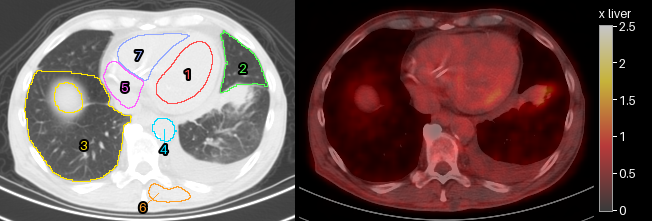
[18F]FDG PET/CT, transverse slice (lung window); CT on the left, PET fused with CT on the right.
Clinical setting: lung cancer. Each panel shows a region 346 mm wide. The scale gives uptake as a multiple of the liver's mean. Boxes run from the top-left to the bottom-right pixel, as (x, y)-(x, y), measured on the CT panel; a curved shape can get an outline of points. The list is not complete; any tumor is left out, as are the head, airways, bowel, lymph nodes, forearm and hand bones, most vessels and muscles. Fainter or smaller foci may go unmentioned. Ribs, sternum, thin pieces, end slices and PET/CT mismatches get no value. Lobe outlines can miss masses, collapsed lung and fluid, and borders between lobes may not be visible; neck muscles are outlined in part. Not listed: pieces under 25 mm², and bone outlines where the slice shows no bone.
Thoracic level.
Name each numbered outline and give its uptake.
1: left ventricle, mean uptake 0.7 times the liver's
2: left upper lobe, mean uptake 0.2 times the liver's
3: right lower lobe, mean uptake 0.3 times the liver's
4: aorta, mean uptake 0.7 times the liver's
5: right atrium, mean uptake 0.7 times the liver's
6: left deep back muscles, mean uptake 0.4 times the liver's
7: right ventricle, mean uptake 0.7 times the liver's
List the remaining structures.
Left lower lobe: (178, 84)-(269, 165); mean uptake 0.4 times the liver's
Right middle lobe: (37, 29)-(113, 76); mean uptake 0.2 times the liver's
Myocardium: outline (196, 34) (205, 35) (215, 43) (220, 57) (218, 75) (210, 93) (199, 104) (187, 109) (175, 109) (169, 104) (181, 103) (194, 97) (206, 84) (213, 64) (210, 46) (202, 40) (185, 46) (157, 79) (156, 95) (152, 93) (148, 80) (154, 67) (174, 46); mean uptake 0.7 times the liver's
Inferior vena cava: (115, 100)-(140, 113)
Right deep back muscles: (99, 183)-(140, 202); mean uptake 0.5 times the liver's
Sternum: (142, 24)-(153, 29)
Vertebrae (parts of two levels): (116, 132)-(171, 187) and (142, 191)-(146, 201); mean uptake 0.7 times the liver's
Right ribs: (44, 36)-(63, 53) and (23, 73)-(31, 91) and (19, 110)-(25, 126) and (30, 148)-(46, 171) and (114, 174)-(119, 179) and (74, 183)-(104, 192)
Left ribs: (237, 36)-(254, 49) and (266, 72)-(274, 91) and (266, 111)-(273, 129) and (236, 153)-(258, 178) and (184, 181)-(212, 192)